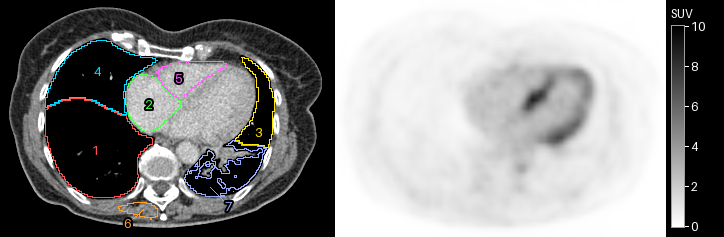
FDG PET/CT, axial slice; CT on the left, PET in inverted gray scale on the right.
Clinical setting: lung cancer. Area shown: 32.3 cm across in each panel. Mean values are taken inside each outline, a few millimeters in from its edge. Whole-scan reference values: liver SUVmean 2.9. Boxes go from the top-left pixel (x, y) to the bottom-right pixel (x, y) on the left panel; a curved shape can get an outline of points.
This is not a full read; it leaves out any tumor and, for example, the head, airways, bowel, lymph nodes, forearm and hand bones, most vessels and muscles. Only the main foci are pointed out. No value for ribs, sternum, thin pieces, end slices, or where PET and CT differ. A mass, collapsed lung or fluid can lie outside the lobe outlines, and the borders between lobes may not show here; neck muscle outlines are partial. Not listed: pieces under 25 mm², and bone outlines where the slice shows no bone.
Chest.
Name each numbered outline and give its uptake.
1: right lower lobe, SUVmean 0.7, well below the liver
2: right atrium, SUVmean 2.2, below the liver
3: left upper lobe, SUVmean 0.9, well below the liver
4: right middle lobe, SUVmean 0.5, well below the liver
5: right ventricle, SUVmean 2.5, similar to the liver
6: right deep back muscles, SUVmean 1.3
7: left lower lobe, SUVmean 0.9, well below the liver
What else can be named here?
Myocardium: outline (227, 66) (241, 66) (249, 71) (257, 88) (257, 102) (248, 124) (237, 134) (213, 139) (210, 134) (234, 125) (244, 113) (250, 94) (247, 80) (237, 71) (232, 71) (222, 76) (207, 93) (186, 105) (182, 100) (195, 86); SUVmean 5.1, above the liver
Left atrium: (165, 111) to (209, 136); SUVmean 2.7, similar to the liver
Left ventricle: (187, 72) to (249, 133); SUVmean 3.2, similar to the liver
Aorta: (176, 141) to (198, 164); SUVmean 2.5, similar to the liver
Left deep back muscles: (168, 200) to (215, 217); SUVmean 0.9
Sternum: (147, 45) to (184, 59)
Vertebrae (parts of two levels): (142, 145) to (171, 159) and (145, 186) to (152, 193) and (168, 186) to (177, 193) and (144, 192) to (177, 208)
Right ribs: (51, 51) to (67, 71) and (39, 85) to (47, 99) and (39, 114) to (43, 131) and (44, 148) to (52, 167) and (128, 178) to (144, 198) and (68, 188) to (89, 204)
Left ribs: (259, 63) to (274, 77) and (275, 91) to (280, 105) and (273, 115) to (278, 133) and (262, 148) to (271, 168) and (178, 179) to (194, 196) and (230, 186) to (249, 202)